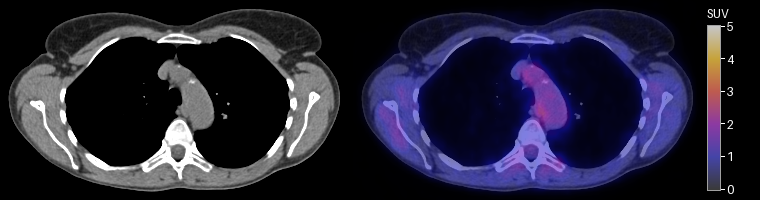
PET/CT with FDG, transverse slice; left: CT; right: fused PET/CT.
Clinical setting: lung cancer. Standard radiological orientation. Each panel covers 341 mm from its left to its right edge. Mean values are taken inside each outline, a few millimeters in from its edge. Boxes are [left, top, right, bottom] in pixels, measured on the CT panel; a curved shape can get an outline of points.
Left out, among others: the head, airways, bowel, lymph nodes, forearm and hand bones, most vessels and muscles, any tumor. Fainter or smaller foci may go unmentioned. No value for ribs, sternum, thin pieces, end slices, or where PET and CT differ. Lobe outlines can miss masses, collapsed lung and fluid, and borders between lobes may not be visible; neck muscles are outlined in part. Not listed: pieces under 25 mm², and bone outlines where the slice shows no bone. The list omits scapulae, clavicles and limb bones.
The slice passes through the chest.
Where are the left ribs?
At [230, 34, 259, 51] and [286, 79, 293, 91] and [291, 99, 296, 109] and [285, 118, 291, 127] and [266, 138, 282, 157] and [191, 143, 200, 158].
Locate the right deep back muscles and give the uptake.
At [146, 164, 174, 181]; SUVmean 1.2.
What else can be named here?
Vertebrae (parts of two levels): [166, 120, 191, 145] and outline 186,144 192,155 211,166 209,171 194,163 172,165 168,162 144,171 146,164 159,158 167,149 169,157 175,163 180,163 186,154 and [173, 166, 182, 177]
Right lower lobe: outline 158,147 148,157 134,163 112,164 103,160 141,155 146,152 153,152
Sternum: [160, 33, 195, 42]
Left upper lobe: [177, 39, 288, 154]; SUVmean 0.3
Aorta: [183, 82, 211, 127]; SUVmean 1.6
Left deep back muscles: [183, 167, 211, 181]; SUVmean 1.2
Right ribs: [88, 39, 117, 64] and [60, 88, 65, 101] and [60, 110, 65, 123] and [69, 132, 76, 146] and [142, 141, 166, 169] and [86, 155, 127, 169]
Left lower lobe: [195, 139, 262, 166]; SUVmean 0.4
Right upper lobe: [66, 39, 174, 158]; SUVmean 0.3